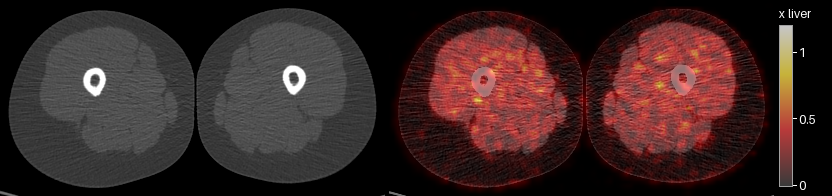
[18F]FDG PET/CT, axial view (bone window); CT on the left, PET fused with CT on the right.
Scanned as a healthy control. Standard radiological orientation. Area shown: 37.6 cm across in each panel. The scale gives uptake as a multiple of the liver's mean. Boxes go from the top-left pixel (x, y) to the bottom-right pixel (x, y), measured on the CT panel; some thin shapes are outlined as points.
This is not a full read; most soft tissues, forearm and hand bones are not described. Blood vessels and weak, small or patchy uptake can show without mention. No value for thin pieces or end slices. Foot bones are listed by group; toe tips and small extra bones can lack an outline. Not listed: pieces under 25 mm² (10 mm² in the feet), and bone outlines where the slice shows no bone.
Thigh level.
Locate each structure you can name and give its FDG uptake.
Left femur (282, 64) to (306, 95): mean uptake 0.3 times the liver's. The right femur is at (82, 66) to (106, 96), mean uptake 0.3 times the liver's.